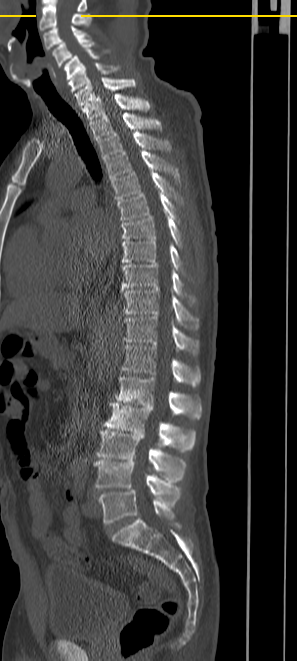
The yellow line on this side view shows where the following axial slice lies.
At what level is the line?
The slice is at C2.
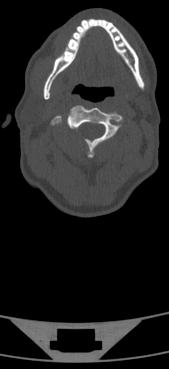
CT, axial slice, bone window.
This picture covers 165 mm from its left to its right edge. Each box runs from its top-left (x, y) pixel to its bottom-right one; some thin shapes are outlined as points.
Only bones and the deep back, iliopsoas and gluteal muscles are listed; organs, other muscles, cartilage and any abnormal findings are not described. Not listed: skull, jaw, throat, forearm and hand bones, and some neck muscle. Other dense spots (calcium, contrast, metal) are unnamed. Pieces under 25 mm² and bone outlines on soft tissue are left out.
| Structure | Location |
|---|---|
| part of C1 | (52, 116) to (60, 123) |
| C2 vertebra | outline (75, 105) (84, 110) (99, 108) (106, 115) (116, 113) (122, 116) (117, 131) (94, 147) (93, 157) (88, 157) (89, 147) (84, 139) (93, 141) (99, 138) (106, 127) (91, 121) (71, 126) (68, 116) |